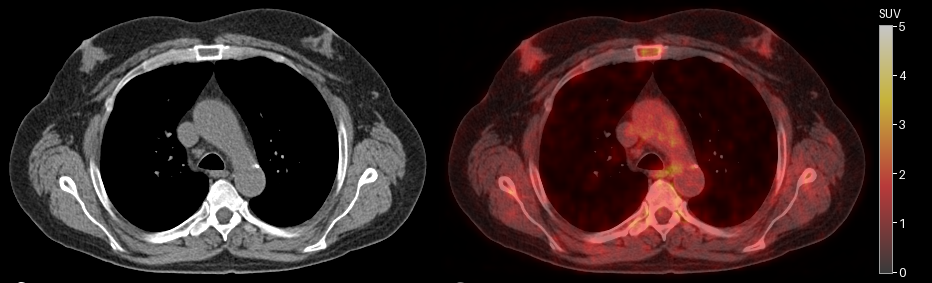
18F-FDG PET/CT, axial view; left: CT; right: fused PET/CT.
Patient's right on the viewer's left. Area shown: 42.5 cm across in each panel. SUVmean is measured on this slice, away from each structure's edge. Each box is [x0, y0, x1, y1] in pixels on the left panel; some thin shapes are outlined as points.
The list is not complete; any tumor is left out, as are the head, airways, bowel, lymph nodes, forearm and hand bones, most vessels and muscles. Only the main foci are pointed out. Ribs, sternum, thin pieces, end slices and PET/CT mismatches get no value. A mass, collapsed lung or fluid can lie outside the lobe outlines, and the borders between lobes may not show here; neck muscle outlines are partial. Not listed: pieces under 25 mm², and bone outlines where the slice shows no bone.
Chest.
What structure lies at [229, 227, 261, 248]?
Left deep back muscles, SUVmean 1.0.
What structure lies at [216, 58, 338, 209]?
Left upper lobe, SUVmean 0.4.
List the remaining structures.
Right ribs: [105, 72, 134, 117] and outline 91,164 98,170 113,215 105,208 97,194 96,187 92,182 and outline 204,203 208,210 206,215 187,234 161,242 151,239 179,226 197,213
Left scapula: outline 369,168 376,171 376,178 359,188 352,206 326,233 325,246 306,250 317,243 332,222 346,210 356,194 361,176
Right scapula: outline 63,176 73,181 78,197 87,212 123,250 112,247 107,234 88,217 79,201 60,186 59,179
Right deep back muscles: [188, 229, 219, 249]; SUVmean 1.1
Right upper lobe: [102, 63, 212, 229]; SUVmean 0.5
Left lower lobe: [251, 198, 315, 225]; SUVmean 0.7
Left ribs: [337, 126, 345, 191] and outline 245,202 248,212 254,218 275,229 287,232 287,236 279,232 276,234 263,230 247,220 240,212 240,208
Sternum: [193, 44, 223, 59]
Vertebrae (parts of two levels): [208, 181, 242, 209] and [191, 207, 218, 234] and [231, 213, 239, 222] and [213, 221, 238, 239]
Aorta: [194, 100, 265, 197]; SUVmean 1.7